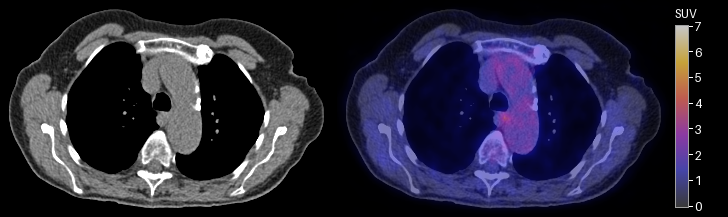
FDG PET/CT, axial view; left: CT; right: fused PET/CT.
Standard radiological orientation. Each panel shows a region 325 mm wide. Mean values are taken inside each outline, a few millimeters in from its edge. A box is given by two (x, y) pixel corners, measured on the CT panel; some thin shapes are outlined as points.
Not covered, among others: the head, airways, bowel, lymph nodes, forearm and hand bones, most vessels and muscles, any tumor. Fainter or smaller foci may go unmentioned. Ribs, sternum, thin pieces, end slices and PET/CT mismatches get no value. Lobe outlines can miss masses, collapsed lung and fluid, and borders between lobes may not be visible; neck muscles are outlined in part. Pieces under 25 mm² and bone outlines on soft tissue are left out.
The slice passes through the chest.
Left lower lobe at (176, 158)-(208, 179). Right lower lobe at (100, 158)-(135, 173). Left upper lobe, (176, 55)-(262, 177), SUVmean 0.6. Right upper lobe (66, 43)-(156, 168): SUVmean 0.6. Aorta (162, 57)-(201, 153): SUVmean 2.0. The left deep back muscles are at (159, 180)-(185, 196), SUVmean 1.1. The right deep back muscles are at (120, 178)-(148, 194), SUVmean 1.1. Left scapula at outline (279, 127) (285, 127) (286, 130) (283, 134) (277, 137) (274, 143) (273, 151) (269, 158) (259, 164) (244, 181) (243, 191) (240, 193) (234, 193) (234, 191) (242, 185) (245, 177) (252, 168) (268, 155) (272, 147) (275, 132). The right scapula is at outline (42, 124) (52, 127) (54, 152) (70, 170) (74, 183) (80, 191) (74, 190) (67, 169) (54, 158) (51, 138) (42, 131). Sternum at (142, 37)-(199, 61). Vertebra, (142, 132)-(170, 166) and outline (139, 170) (154, 175) (168, 172) (171, 176) (163, 179) (151, 193) (151, 186) (144, 177) (139, 176) (137, 173), SUVmean 1.7. Right ribs at (85, 44)-(104, 66) and (62, 95)-(67, 109) and (60, 120)-(65, 134) and (69, 146)-(79, 163). Left ribs: (239, 64)-(251, 83) and (263, 112)-(268, 126) and (256, 134)-(262, 148) and (232, 161)-(247, 179).